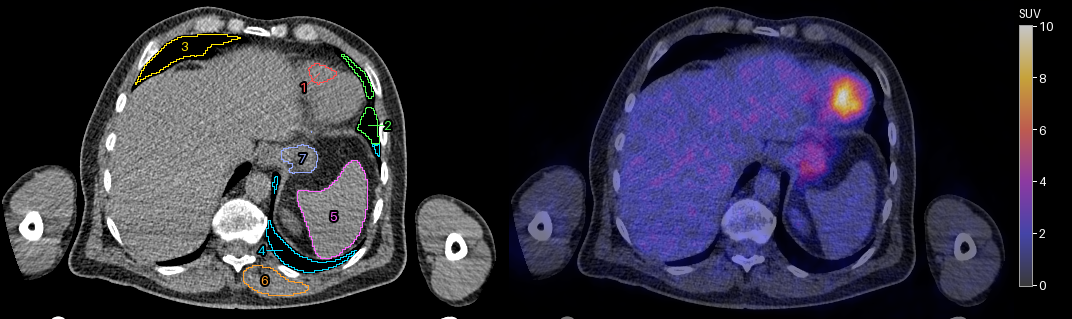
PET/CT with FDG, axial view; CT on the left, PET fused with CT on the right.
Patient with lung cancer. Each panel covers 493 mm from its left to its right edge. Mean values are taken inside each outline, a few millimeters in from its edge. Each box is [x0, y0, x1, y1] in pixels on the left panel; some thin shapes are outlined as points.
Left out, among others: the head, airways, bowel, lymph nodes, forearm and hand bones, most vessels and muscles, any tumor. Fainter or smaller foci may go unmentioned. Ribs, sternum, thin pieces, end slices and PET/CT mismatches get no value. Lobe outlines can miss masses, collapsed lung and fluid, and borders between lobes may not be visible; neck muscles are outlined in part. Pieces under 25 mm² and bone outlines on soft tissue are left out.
Level of the lung bases and upper abdomen.
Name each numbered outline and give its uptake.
1: right ventricle, SUVmean 2.5
2: left upper lobe
3: right middle lobe, SUVmean 0.2
4: left lower lobe
5: spleen, SUVmean 1.5
6: left deep back muscles, SUVmean 0.7
7: stomach
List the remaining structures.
Left kidney: [280, 208, 300, 235]
Liver: [111, 48, 299, 260]; SUVmean 2.0
Right lower lobe: [163, 245, 203, 264] and [229, 165, 248, 184]
Myocardium: [318, 76, 360, 121]; peak above SUV 10, the top of the scale
Left ventricle: [335, 83, 353, 104]
Aorta: [244, 171, 271, 199]; SUVmean 1.6
Inferior vena cava: [226, 153, 236, 161]
Right deep back muscles: [175, 262, 233, 289]; SUVmean 0.8
Left humerus: [445, 232, 466, 260]; SUVmean 0.4
Right humerus: [20, 210, 42, 240]; SUVmean 0.7
Sternum: [244, 27, 270, 35]
Vertebrae (parts of two levels): [214, 199, 260, 223] and [221, 227, 261, 243] and [223, 256, 254, 270]
Right ribs: [140, 46, 155, 66] and [117, 93, 125, 110] and [106, 133, 114, 149] and [104, 170, 110, 189] and [107, 217, 120, 241] and [155, 267, 182, 273]
Left ribs: [366, 65, 379, 93] and [380, 122, 387, 144] and [381, 162, 387, 183] and [374, 199, 382, 221] and [345, 247, 365, 267] and [278, 266, 299, 276]